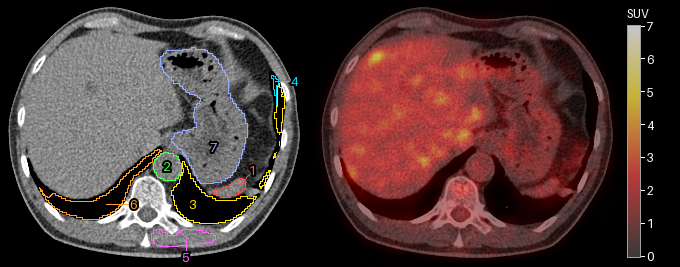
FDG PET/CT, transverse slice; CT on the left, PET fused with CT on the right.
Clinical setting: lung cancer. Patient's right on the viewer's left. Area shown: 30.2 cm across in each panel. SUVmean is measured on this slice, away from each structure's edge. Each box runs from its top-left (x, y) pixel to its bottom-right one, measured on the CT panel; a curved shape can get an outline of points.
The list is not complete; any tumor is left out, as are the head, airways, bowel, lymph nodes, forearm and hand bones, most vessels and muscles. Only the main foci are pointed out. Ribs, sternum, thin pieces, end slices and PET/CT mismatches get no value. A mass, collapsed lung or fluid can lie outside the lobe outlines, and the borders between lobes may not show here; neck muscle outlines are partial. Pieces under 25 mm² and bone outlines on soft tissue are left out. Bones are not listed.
Lower chest and upper abdomen.
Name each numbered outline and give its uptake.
1: spleen
2: aorta, SUVmean 1.5, below the liver
3: left lower lobe, SUVmean 0.3, well below the liver
4: left upper lobe
5: left deep back muscles, SUVmean 0.8
6: right lower lobe, SUVmean 0.6, well below the liver
7: stomach, SUVmean 1.4, below the liver
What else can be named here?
Liver: (25, 33) to (181, 199); SUVmean 2.2
Inferior vena cava: (139, 143) to (144, 148)
Right deep back muscles: (89, 224) to (141, 243); SUVmean 0.8
There is also increased uptake at (58, 52) to (69, 61) (peak SUV 5.3 in this picture).